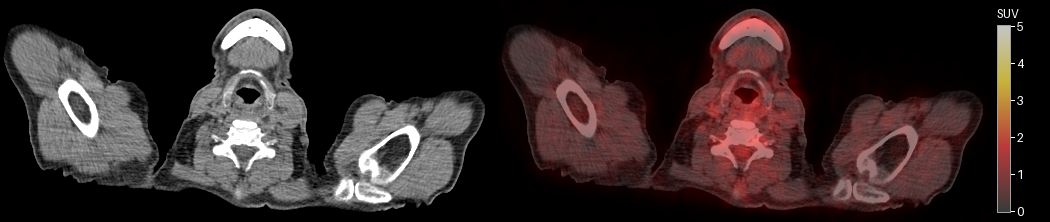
FDG PET/CT, axial slice; CT on the left, PET fused with CT on the right.
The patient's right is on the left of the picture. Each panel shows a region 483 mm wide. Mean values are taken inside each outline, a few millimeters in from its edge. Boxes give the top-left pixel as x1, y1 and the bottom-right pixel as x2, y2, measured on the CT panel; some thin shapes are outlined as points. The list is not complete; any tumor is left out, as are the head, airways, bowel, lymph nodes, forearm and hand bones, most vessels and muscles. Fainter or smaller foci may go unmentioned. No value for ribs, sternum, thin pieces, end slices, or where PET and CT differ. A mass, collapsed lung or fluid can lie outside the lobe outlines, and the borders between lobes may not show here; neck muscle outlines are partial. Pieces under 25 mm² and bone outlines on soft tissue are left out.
Level of the middle cervical spine.
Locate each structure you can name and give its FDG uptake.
The left deep back muscles (part) are at x1=249 y1=161 x2=273 y2=187, SUVmean 0.9. Right deep back muscles (part) x1=206 y1=158 x2=233 y2=184: SUVmean 0.8. Left clavicle: x1=333 y1=178 x2=354 y2=200. Left humerus x1=359 y1=126 x2=418 y2=187: SUVmean 0.4. Right humerus, x1=59 y1=80 x2=99 y2=138, SUVmean 0.7. The left scapula is at x1=354 y1=180 x2=390 y2=203, SUVmean 0.4. Cervical vertebrae (parts of two levels), x1=234 y1=120 x2=256 y2=127 and outline 231,128 238,132 259,129 263,134 259,138 261,143 274,140 265,146 273,149 273,156 252,160 246,170 249,160 260,150 257,145 230,144 239,167 231,157 214,153 215,146 220,146 223,141 215,140 212,135 225,141, SUVmean 1.4.